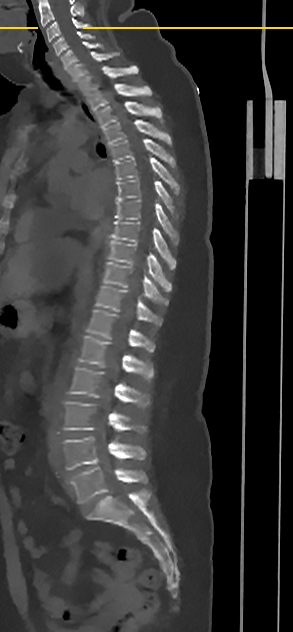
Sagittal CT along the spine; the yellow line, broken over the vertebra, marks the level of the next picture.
The line runs through the body of C3.
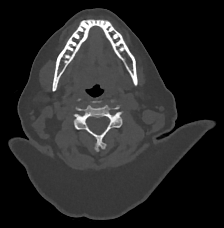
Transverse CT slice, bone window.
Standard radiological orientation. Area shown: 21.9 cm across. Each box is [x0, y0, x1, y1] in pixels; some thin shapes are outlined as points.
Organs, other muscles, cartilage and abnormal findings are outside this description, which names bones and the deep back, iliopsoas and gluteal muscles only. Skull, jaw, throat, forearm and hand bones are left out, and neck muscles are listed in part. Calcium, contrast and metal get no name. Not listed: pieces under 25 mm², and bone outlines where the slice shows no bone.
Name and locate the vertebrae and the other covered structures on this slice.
C3 vertebra: [83, 105, 112, 118] and [73, 122, 88, 131] and [107, 120, 123, 130] and [115, 108, 125, 115] and [70, 109, 78, 116]